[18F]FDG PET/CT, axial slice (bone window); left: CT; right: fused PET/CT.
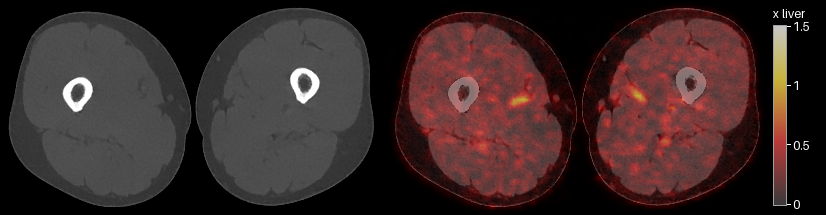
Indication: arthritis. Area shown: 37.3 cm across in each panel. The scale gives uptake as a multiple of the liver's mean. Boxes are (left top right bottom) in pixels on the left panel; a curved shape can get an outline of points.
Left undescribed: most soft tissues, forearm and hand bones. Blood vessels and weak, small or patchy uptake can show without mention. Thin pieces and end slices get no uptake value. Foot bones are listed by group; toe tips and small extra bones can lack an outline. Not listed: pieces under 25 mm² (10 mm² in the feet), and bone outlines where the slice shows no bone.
Thighs.
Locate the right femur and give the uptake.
At (62 75 93 112); mean uptake 0.2 times the liver's.
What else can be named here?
Left femur: (290 66 319 103); mean uptake 0.1 times the liver's